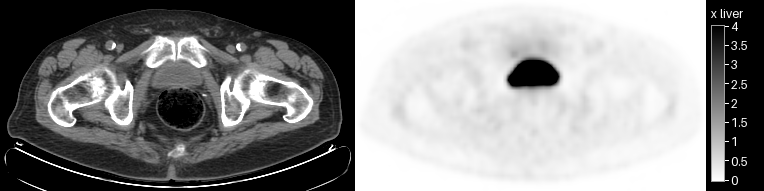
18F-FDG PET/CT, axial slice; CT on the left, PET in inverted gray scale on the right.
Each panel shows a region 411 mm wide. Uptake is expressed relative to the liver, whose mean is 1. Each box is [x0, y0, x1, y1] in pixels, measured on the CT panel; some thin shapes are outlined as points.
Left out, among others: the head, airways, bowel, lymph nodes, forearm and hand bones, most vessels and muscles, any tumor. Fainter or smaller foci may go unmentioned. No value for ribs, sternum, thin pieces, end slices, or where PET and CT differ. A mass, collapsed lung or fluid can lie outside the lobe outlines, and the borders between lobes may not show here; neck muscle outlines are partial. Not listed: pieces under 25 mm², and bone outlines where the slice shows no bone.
Pelvic level.
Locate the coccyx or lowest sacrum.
At [169, 146, 184, 156].
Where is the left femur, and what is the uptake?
At [234, 69, 312, 122]; mean uptake 0.2 times the liver's.
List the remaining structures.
Right femoral vein: [116, 44, 122, 51]
Right femoral artery: [105, 41, 114, 49]
Left femoral artery: [236, 43, 246, 51]
Urinary bladder: [152, 61, 202, 87]; peak above 4 times the liver's mean, the top of the scale
Left iliopsoas: [255, 47, 282, 73]; mean uptake 0.3 times the liver's
Left femoral vein: [226, 45, 235, 53]
Right iliopsoas: [76, 46, 102, 64]; mean uptake 0.3 times the liver's
Left gluteus maximus: [193, 123, 290, 160]; mean uptake 0.3 times the liver's
Left acetabulum and ischium: [220, 77, 249, 126]; mean uptake 0.5 times the liver's
Left pubic bone: [177, 37, 205, 67]; mean uptake 0.9 times the liver's
Right pubic bone: [145, 36, 174, 67]; mean uptake 1.1 times the liver's
Right femur: [48, 67, 117, 126]; mean uptake 0.3 times the liver's
Right gluteus maximus: [59, 128, 156, 163]; mean uptake 0.4 times the liver's
Right acetabulum and ischium: [105, 81, 132, 125]; mean uptake 0.4 times the liver's